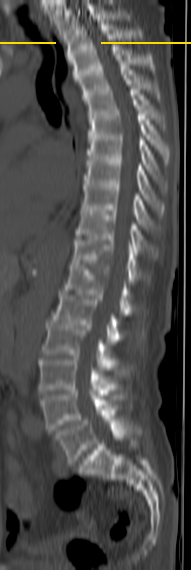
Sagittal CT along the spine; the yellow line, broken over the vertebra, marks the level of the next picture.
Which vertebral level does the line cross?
The line runs through the body of T2.
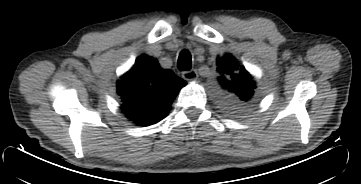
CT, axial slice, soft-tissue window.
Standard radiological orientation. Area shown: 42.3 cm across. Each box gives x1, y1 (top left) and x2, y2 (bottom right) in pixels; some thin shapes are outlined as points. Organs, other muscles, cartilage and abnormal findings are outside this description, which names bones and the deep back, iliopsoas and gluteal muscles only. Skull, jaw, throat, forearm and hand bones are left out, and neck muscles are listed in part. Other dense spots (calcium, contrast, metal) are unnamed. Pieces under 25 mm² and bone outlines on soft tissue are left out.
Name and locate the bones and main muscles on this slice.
Labeled structures:
T2 vertebra: x1=178 y1=83 x2=205 y2=107 and x1=200 y1=116 x2=208 y2=120
Part of T3: x1=164 y1=111 x2=186 y2=133 and x1=210 y1=120 x2=223 y2=130 and x1=200 y1=111 x2=208 y2=118
Left 1st rib: x1=244 y1=63 x2=260 y2=77
Left 2nd rib: x1=260 y1=96 x2=271 y2=111
Left 3rd rib: x1=226 y1=121 x2=241 y2=127
Right 1st rib: x1=117 y1=57 x2=133 y2=75
Right 2nd rib: x1=108 y1=97 x2=117 y2=113
Right 3rd rib: outline 176,109 162,129 141,135 129,132 161,122
Left clavicle: x1=196 y1=26 x2=223 y2=43
Right clavicle: x1=146 y1=21 x2=170 y2=43
Right humerus: x1=49 y1=83 x2=76 y2=105
Left scapula: outline 301,80 312,82 316,89 315,94 304,104 311,122 306,142 302,140 302,127 293,113 276,119
Right scapula: outline 76,95 82,104 100,111 101,123 86,123 82,127 79,136 81,156 75,154 69,135 71,119 54,109 54,105 67,102
Left deep back muscles: x1=197 y1=124 x2=223 y2=146
Right deep back muscles: x1=161 y1=126 x2=188 y2=148